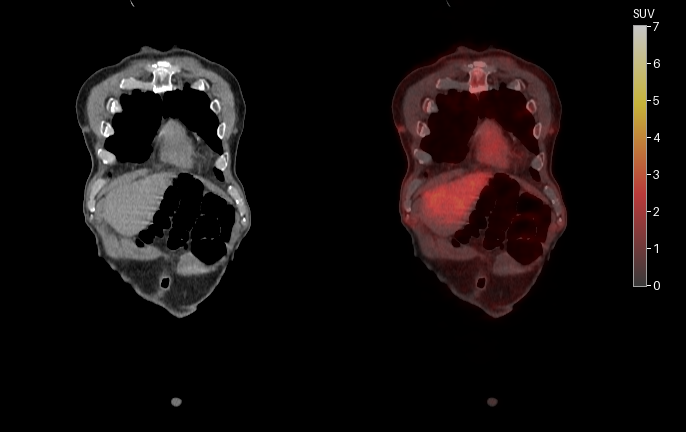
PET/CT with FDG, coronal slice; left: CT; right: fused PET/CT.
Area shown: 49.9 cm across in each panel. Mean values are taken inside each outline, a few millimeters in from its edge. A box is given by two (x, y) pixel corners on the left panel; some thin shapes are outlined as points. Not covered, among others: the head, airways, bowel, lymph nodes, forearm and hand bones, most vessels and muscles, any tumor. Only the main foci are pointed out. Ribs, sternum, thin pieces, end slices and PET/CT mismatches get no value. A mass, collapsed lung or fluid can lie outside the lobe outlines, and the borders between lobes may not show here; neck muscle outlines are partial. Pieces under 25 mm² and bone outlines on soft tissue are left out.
The plane lies in the front part of the trunk.
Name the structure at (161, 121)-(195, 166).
Right ventricle, SUVmean 1.8.
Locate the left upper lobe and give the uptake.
At (162, 83)-(222, 154) and (214, 169)-(223, 178); SUVmean 0.5.
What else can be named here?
Right ribs: (107, 98)-(111, 110) and (101, 123)-(106, 136)
Sternum: (152, 61)-(171, 92)
Right middle lobe: (105, 123)-(157, 161); SUVmean 0.4
Left ribs: (210, 100)-(219, 111) and (217, 125)-(224, 138) and (224, 155)-(226, 164)
Liver: (101, 172)-(173, 234); SUVmean 2.1
Right upper lobe: (105, 90)-(159, 143); SUVmean 0.5